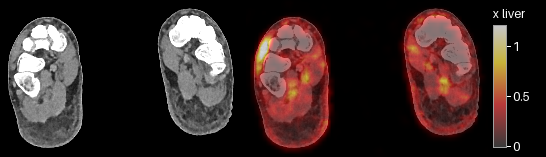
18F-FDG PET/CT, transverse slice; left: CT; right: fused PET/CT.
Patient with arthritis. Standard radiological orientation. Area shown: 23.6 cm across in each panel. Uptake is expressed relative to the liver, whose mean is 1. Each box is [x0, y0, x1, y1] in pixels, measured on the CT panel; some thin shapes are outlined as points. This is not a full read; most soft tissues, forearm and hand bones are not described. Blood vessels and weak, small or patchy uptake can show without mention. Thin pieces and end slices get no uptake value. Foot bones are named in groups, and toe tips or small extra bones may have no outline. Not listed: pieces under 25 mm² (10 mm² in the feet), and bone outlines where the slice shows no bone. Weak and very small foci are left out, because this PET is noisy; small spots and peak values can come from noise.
The slice passes through the ankles or feet.
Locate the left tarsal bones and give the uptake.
At [169, 14, 225, 73]; mean uptake 0.1 times the liver's.
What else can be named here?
Right tarsal bones: [15, 25, 67, 96]; mean uptake 0.1 times the liver's
A focus of increased uptake lies in the right ankle or foot, next to the right tarsal bones, at [11, 39, 23, 61]; peak above 1.2 times the liver's mean, the top of the scale. A blood vessel, other physiologic uptake, inflammation or a lesion can look like this.